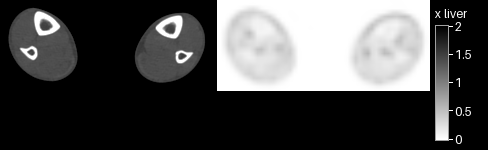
PET/CT with FDG, transverse slice (bone window); left: CT; right: PET, darker meaning more uptake.
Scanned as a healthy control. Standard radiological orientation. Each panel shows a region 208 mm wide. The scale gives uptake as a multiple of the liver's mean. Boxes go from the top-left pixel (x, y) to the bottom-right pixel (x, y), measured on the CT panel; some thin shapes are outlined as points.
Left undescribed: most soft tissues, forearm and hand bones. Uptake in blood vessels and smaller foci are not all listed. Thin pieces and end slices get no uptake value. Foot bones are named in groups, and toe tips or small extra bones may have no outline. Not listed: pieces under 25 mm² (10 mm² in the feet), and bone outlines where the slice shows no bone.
The slice passes through the lower legs.
The left fibula is at (175, 49) to (192, 63). The right fibula is at (20, 45) to (37, 60). Left tibia, (155, 15) to (183, 39), mean uptake 0.1 times the liver's. The right tibia is at (33, 11) to (59, 36), mean uptake 0.1 times the liver's.